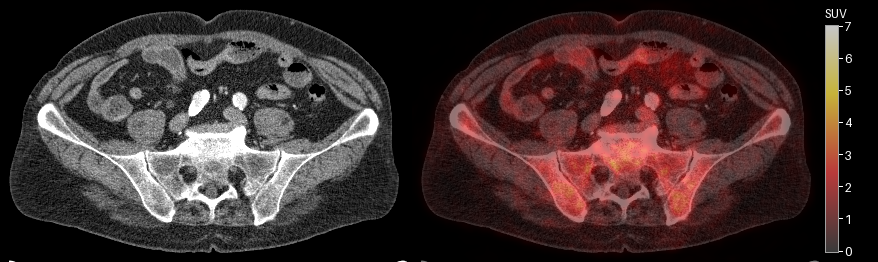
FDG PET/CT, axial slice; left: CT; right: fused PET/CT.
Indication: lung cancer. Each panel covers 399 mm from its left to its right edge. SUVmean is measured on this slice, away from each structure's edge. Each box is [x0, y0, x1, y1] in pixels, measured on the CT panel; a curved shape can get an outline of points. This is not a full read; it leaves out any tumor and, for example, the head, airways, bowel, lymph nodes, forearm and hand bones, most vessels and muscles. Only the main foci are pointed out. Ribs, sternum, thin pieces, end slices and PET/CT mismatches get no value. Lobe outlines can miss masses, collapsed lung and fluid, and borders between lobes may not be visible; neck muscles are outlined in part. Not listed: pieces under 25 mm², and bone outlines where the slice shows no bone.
Pelvic level.
Left iliac artery: [233, 92, 247, 109]. The right iliac artery is at [188, 90, 207, 114]. Left iliac vein: [224, 107, 247, 125]. Right iliac vein at [168, 114, 187, 133]. The left deep back muscles are at [219, 201, 248, 225], SUVmean 0.7. Right deep back muscles, [177, 202, 206, 224], SUVmean 0.8. Left gluteus maximus [287, 195, 321, 217]: SUVmean 0.7. Right gluteus maximus, outline 87,184 140,211 146,217 146,223 131,225 94,205 79,191 80,186, SUVmean 0.7. Left gluteus medius, [288, 137, 369, 197], SUVmean 0.7. The right gluteus medius is at outline 45,134 53,135 118,170 132,184 133,196 120,196 96,180 68,169 51,153 44,140, SUVmean 0.8. Left iliopsoas [254, 109, 352, 151]: SUVmean 0.8. The right iliopsoas is at [73, 110, 164, 153], SUVmean 1.0. Left ilium outline 365,107 370,107 377,115 375,131 331,146 302,163 287,183 275,216 254,225 251,204 277,171 282,150 287,154 309,154 329,146 350,128: SUVmean 2.2. Right ilium, outline 47,103 52,103 73,133 91,146 116,155 143,152 147,171 172,201 172,219 164,222 151,214 124,170 107,157 40,126 37,114, SUVmean 2.2. Sacrum, [145, 127, 278, 217], SUVmean 2.3.